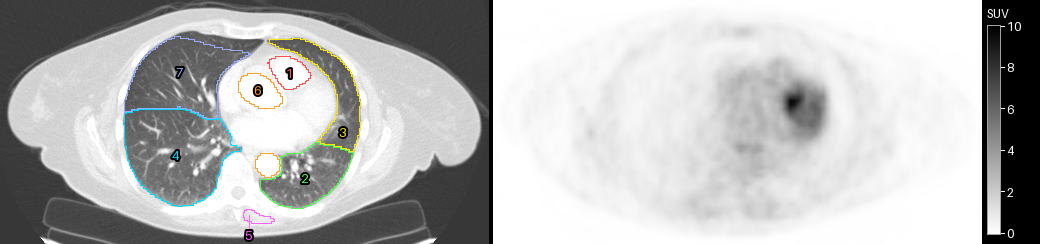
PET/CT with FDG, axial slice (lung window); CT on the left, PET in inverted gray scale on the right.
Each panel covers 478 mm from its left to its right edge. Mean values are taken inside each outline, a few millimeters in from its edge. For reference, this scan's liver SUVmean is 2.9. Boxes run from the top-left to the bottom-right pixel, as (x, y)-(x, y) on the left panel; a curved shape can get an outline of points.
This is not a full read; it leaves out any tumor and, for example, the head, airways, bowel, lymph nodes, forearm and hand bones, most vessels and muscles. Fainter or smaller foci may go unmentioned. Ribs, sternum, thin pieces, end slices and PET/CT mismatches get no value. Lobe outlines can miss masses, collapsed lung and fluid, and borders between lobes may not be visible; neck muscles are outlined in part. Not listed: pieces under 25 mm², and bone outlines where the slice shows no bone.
Thoracic level.
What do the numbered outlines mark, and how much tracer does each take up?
1: right ventricle, SUVmean about 2.4, below the liver
2: left lower lobe, SUVmean about 1.1, well below the liver
3: left upper lobe, SUVmean about 0.7, well below the liver
4: right lower lobe, SUVmean about 0.9, well below the liver
5: left deep back muscles
6: aorta, SUVmean about 2.5, similar to the liver
7: right middle lobe, SUVmean about 0.6, well below the liver
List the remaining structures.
Right upper lobe: (175, 32)-(262, 52)
Myocardium: (287, 81)-(337, 140); SUVmean about 5.4, above the liver
Left atrium: (232, 113)-(300, 146); SUVmean about 2.6, similar to the liver
Right atrium: (217, 64)-(240, 109); SUVmean about 1.9, below the liver
Left ventricle: (291, 95)-(323, 131)
Right deep back muscles: (206, 207)-(233, 221); SUVmean about 1.7
Left scapula: (362, 128)-(390, 169)
Right scapula: (87, 119)-(113, 166)
Sternum: (226, 24)-(268, 38)
Vertebrae (parts of two levels): (209, 155)-(266, 214) and (234, 209)-(242, 218); SUVmean about 1.9
Right ribs: (132, 50)-(146, 66) and (118, 85)-(126, 101) and (117, 121)-(122, 140) and (123, 159)-(139, 192) and outline (219, 182) (222, 191) (206, 211) (174, 214) (164, 209) (199, 204) (216, 190)
Left ribs: (341, 56)-(356, 74) and (360, 92)-(365, 104) and (361, 121)-(367, 138) and (346, 153)-(359, 183) and outline (256, 185) (264, 197) (284, 209) (300, 210) (314, 206) (320, 208) (310, 215) (278, 214) (270, 210) (255, 194)